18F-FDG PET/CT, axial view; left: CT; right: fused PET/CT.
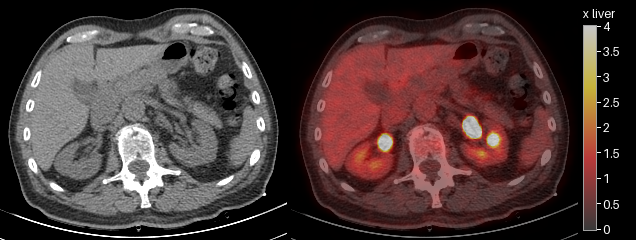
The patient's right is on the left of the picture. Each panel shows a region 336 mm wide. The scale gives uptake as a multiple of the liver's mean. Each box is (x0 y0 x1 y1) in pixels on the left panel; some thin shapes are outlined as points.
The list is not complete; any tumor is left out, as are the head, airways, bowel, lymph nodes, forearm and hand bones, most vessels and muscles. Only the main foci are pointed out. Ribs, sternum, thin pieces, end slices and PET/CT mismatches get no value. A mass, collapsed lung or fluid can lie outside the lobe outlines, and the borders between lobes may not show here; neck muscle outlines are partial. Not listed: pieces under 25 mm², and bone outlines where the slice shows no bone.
The slice passes through the abdomen.
Structures:
Gallbladder: (72 79 95 101); mean uptake 0.7 times the liver's
Left kidney: (169 120 217 164); mean uptake 1.8 times the liver's
Right kidney: (54 143 100 178); mean uptake 1.5 times the liver's
Liver: outline 69,45 92,46 95,60 98,48 167,45 149,64 123,76 101,78 99,81 93,79 91,82 75,78 71,84 73,94 87,106 85,126 59,148 50,167 42,169 34,158 32,147 31,124 37,89 43,69 51,57; mean uptake on this slice 1.1 times the whole liver's mean
Pancreas: (107 71 181 106) and (187 102 222 127); mean uptake 0.7 times the liver's
Spleen: (229 106 256 165); mean uptake 0.7 times the liver's
Stomach: (148 41 188 74); mean uptake 0.6 times the liver's
Aorta: (122 97 145 119); mean uptake 0.9 times the liver's
Inferior vena cava: (92 98 118 123); mean uptake 1.0 times the liver's
Left deep back muscles: (151 179 208 210); mean uptake 0.3 times the liver's
Right deep back muscles: (77 185 136 212); mean uptake 0.4 times the liver's
Left psoas: (161 150 164 158)
Right psoas: (108 151 117 168)
Vertebrae (parts of two levels): outline 129,126 137,126 149,134 153,157 159,167 179,173 162,174 162,185 158,185 147,174 150,164 145,159 135,159 126,165 126,169 134,176 126,187 121,179 104,183 105,179 122,170 119,136 120,131 and (129 179 154 207); mean uptake 1.0 times the liver's
Right ribs: (32 72 40 87) and (27 101 32 111) and (24 128 28 140) and (29 159 36 172) and (50 183 62 191)
Left ribs: (243 64 251 77) and (253 92 258 102) and (257 119 264 130) and (251 151 259 164) and (218 177 232 185)
On PET there is increased uptake at (171 116 190 138), (187 151 193 156) and (195 131 210 147), in or next to the left kidney (brightest of these: peak above 4 times the liver's mean, the top of the scale). Increased uptake in or close to the right kidney lies at (86 133 101 151); peak above 4 times the liver's mean, the top of the scale.